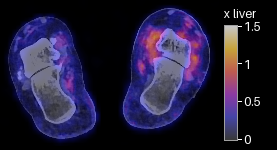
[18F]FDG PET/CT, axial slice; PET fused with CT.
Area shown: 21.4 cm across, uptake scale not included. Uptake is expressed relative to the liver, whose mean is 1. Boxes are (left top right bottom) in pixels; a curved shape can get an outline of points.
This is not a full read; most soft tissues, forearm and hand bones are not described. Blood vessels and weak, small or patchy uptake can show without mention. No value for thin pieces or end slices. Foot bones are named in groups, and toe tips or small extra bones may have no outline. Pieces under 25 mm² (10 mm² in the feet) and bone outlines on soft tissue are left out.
Ankle or foot level.
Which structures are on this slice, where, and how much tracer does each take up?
The right fibula is at (17 69 24 80). The right tibia is at (49 37 58 43). The left tarsal bones are at (142 29 190 114), mean uptake 0.1 times the liver's. Right tarsal bones (20 38 75 123): mean uptake 0.1 times the liver's.
There is a focus of increased uptake in the left ankle or foot, next to the left tarsal bones (peak uptake 1.1 times the liver's mean), at (146 32 159 56). A blood vessel, other physiologic uptake, inflammation or a lesion can look like this.